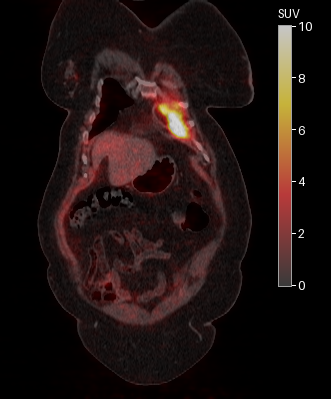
PET/CT with FDG, coronal reformat; PET fused with CT.
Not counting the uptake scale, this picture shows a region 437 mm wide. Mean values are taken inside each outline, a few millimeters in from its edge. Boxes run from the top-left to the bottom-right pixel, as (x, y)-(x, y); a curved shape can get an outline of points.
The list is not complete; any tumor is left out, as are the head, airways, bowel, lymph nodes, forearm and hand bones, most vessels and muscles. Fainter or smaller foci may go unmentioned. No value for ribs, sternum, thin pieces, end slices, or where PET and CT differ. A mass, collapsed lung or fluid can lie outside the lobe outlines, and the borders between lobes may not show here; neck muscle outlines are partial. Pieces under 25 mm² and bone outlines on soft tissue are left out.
The plane lies in the front part of the trunk.
Liver, (91, 133)-(157, 184), SUVmean 1.8. Right middle lobe, (90, 90)-(131, 138), SUVmean 0.3. Right upper lobe at (103, 79)-(121, 91). Stomach, (131, 155)-(175, 194), SUVmean 0.7. Sternum at (136, 79)-(156, 96). Right ribs at (97, 81)-(102, 89) and (96, 97)-(99, 106) and (90, 114)-(93, 121) and (83, 131)-(87, 141) and (82, 155)-(85, 164).
Increased uptake in the chest, left of the midline covers (155, 94)-(190, 139) (peak above SUV 10, the top of the scale).